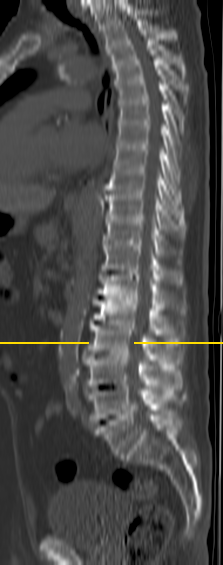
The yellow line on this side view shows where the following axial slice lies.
The line runs through the body of L3.
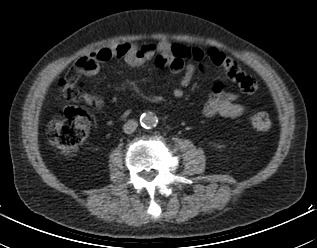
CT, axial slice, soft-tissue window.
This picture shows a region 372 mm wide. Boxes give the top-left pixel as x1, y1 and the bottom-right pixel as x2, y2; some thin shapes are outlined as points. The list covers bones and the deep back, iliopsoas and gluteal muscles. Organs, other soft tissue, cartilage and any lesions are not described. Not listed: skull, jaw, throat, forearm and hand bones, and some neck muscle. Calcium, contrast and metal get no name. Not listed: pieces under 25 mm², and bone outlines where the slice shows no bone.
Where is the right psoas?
At x1=110 y1=149 x2=122 y2=181.
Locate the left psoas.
At x1=179 y1=140 x2=203 y2=174.
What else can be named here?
Right deep back muscles: x1=89 y1=193 x2=148 y2=223
L3 vertebra: x1=126 y1=141 x2=190 y2=203
Left deep back muscles: x1=161 y1=183 x2=226 y2=221
Part of L2: x1=149 y1=203 x2=160 y2=214 and x1=158 y1=182 x2=168 y2=193